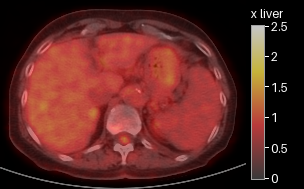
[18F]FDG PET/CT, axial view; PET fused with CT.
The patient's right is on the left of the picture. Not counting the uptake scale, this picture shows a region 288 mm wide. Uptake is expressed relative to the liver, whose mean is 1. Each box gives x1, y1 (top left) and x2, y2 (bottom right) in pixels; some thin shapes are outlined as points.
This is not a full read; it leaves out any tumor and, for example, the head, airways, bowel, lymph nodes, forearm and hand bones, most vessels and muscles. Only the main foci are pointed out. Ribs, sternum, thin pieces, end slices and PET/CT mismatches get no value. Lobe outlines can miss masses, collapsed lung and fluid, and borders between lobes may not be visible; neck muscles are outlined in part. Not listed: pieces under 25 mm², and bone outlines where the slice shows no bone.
Abdomen.
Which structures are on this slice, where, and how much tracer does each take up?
The liver is at x1=27 y1=39 x2=122 y2=152 and x1=95 y1=33 x2=155 y2=69, here 1.0 times the whole liver's mean. Spleen, x1=155 y1=66 x2=218 y2=148, mean uptake 0.8 times the liver's. Stomach, x1=145 y1=47 x2=180 y2=101, mean uptake 1.0 times the liver's. Aorta, x1=122 y1=87 x2=144 y2=106, mean uptake 0.9 times the liver's. The inferior vena cava is at x1=90 y1=87 x2=110 y2=105, mean uptake 0.8 times the liver's. Left deep back muscles x1=128 y1=150 x2=170 y2=168: mean uptake 0.5 times the liver's. Right deep back muscles, x1=79 y1=151 x2=118 y2=167, mean uptake 0.6 times the liver's. Vertebra at x1=107 y1=109 x2=140 y2=135 and x1=114 y1=144 x2=132 y2=163. Right ribs at x1=37 y1=42 x2=50 y2=53 and x1=26 y1=64 x2=32 y2=76 and x1=22 y1=91 x2=26 y2=105 and x1=27 y1=127 x2=39 y2=143 and x1=84 y1=145 x2=99 y2=152 and x1=59 y1=155 x2=72 y2=160. Left ribs at x1=197 y1=43 x2=210 y2=56 and x1=214 y1=68 x2=220 y2=78 and x1=220 y1=93 x2=225 y2=105 and x1=208 y1=126 x2=218 y2=141 and x1=142 y1=139 x2=151 y2=148 and x1=176 y1=155 x2=187 y2=160.